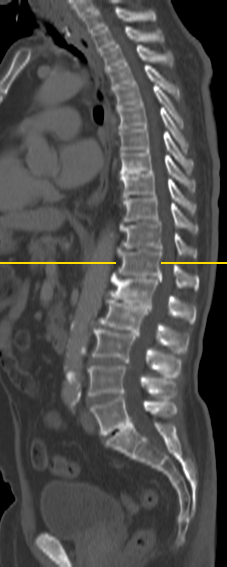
The yellow line on this side view shows where the following axial slice lies.
The slice is at T12.
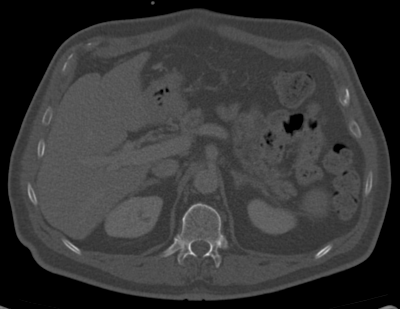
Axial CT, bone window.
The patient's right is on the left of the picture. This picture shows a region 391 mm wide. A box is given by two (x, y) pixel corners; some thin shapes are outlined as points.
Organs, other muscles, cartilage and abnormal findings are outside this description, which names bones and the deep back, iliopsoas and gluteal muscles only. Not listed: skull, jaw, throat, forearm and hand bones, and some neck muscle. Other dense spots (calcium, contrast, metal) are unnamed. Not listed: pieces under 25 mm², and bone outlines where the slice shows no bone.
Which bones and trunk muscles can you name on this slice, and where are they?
Structures:
- T12 vertebra: (177, 203)-(222, 266)
- Left 8th rib: (340, 89)-(348, 105)
- Left 9th rib: (349, 120)-(359, 136)
- Left 10th rib: (366, 170)-(371, 192)
- Left 11th rib: (317, 244)-(331, 257)
- Left 12th rib: (221, 241)-(227, 248)
- Right 8th rib: (43, 107)-(51, 123)
- Right 9th rib: (38, 140)-(43, 156)
- Right 10th rib: (27, 183)-(36, 203)
- Right 11th rib: (61, 238)-(79, 253)
- Right 12th rib: (160, 238)-(180, 256)
- Left deep back muscles: (206, 258)-(284, 283)
- Right deep back muscles: (121, 258)-(194, 282)